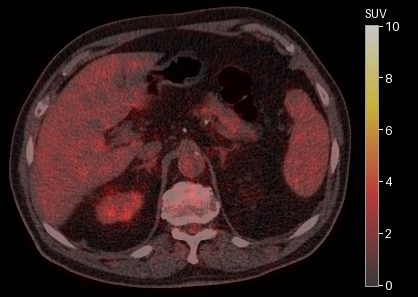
PET/CT with FDG, transverse slice; PET fused with CT.
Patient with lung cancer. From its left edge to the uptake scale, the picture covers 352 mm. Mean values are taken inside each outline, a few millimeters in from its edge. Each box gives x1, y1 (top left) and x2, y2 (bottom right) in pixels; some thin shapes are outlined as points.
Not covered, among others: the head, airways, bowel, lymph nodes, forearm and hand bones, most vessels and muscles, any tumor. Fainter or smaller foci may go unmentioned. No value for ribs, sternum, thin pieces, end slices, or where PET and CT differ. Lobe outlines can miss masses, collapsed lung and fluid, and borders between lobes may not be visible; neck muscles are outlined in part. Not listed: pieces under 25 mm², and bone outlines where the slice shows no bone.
Abdomen.
The left adrenal gland is at x1=215 y1=143 x2=237 y2=164. Right adrenal gland: x1=136 y1=157 x2=155 y2=170. The right kidney is at x1=96 y1=191 x2=143 y2=223, SUVmean about 2.7. Liver x1=33 y1=51 x2=162 y2=224: SUVmean about 1.8. Pancreas x1=196 y1=97 x2=260 y2=139: SUVmean about 1.6. Spleen, x1=284 y1=90 x2=328 y2=196, SUVmean about 1.9. The stomach is at x1=144 y1=54 x2=205 y2=95, SUVmean about 0.3. The aorta is at x1=178 y1=151 x2=205 y2=176, SUVmean about 1.7. Inferior vena cava x1=136 y1=140 x2=162 y2=159: SUVmean about 1.2. Portal and splenic vein: x1=115 y1=123 x2=137 y2=142 and x1=215 y1=123 x2=229 y2=138. Left deep back muscles, x1=199 y1=237 x2=271 y2=267, SUVmean about 0.7. The right deep back muscles are at x1=119 y1=242 x2=186 y2=275, SUVmean about 0.7. Vertebrae (parts of two levels), x1=163 y1=182 x2=211 y2=204 and x1=178 y1=217 x2=208 y2=223 and outline 173,231 192,237 201,231 206,231 214,236 198,242 195,248 197,261 190,263 190,245 185,239 175,238, SUVmean about 1.7. The right ribs are at x1=35 y1=102 x2=46 y2=115 and x1=27 y1=136 x2=32 y2=162 and x1=44 y1=222 x2=71 y2=246 and x1=130 y1=246 x2=152 y2=256. Left ribs: x1=316 y1=82 x2=328 y2=102 and x1=332 y1=140 x2=337 y2=170 and x1=292 y1=214 x2=319 y2=236 and x1=232 y1=237 x2=248 y2=246.